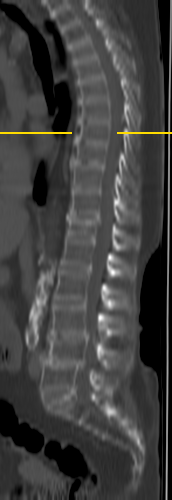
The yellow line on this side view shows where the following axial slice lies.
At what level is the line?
The line runs through the body of T8.
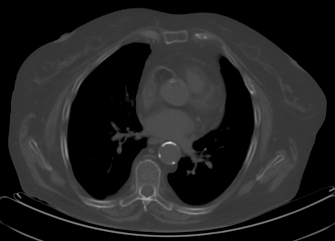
Axial CT, bone window.
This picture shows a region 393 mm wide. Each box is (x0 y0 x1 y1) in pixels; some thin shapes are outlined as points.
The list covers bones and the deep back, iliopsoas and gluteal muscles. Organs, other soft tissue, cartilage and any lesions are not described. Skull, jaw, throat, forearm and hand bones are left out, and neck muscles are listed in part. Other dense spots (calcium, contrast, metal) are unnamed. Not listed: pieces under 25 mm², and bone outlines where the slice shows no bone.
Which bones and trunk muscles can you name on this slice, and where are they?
Part of T7: (142 200 150 209). T8 at outline 145,160 157,165 158,194 169,203 170,209 150,199 136,199 127,205 120,204 136,190 135,170. The left rib 5 is at (244 77 255 95). The left rib 6 is at (255 108 259 126). The left rib 7 is at (244 140 255 170). Left rib 8: (177 207 210 214). Right rib 4: (95 48 115 64). The right rib 5 is at (72 76 81 92). Right rib 6 at (62 102 68 120). Right rib 7 at (61 137 68 167). The right rib 8 is at (84 199 114 207). Sternum: (164 31 187 43). Left scapula: (257 155 283 179). Right scapula: (29 140 50 169). Left paraspinal muscles at (149 204 177 219). Right paraspinal muscles at (114 203 140 215).